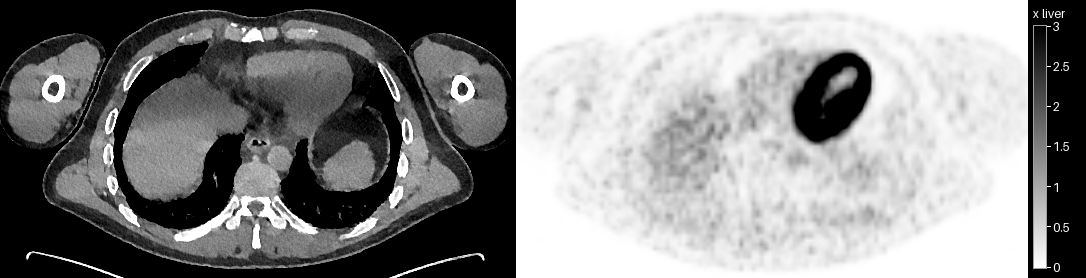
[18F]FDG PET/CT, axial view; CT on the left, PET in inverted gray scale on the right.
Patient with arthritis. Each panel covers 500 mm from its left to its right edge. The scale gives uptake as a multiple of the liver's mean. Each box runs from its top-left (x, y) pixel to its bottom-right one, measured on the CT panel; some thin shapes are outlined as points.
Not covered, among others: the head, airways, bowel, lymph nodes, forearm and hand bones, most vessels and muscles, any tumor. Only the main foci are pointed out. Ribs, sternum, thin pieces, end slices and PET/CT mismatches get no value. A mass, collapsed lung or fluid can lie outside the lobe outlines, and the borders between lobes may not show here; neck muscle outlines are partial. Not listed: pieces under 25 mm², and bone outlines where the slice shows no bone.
Lower chest and upper abdomen.
Structures:
- Liver: (121, 78) to (235, 200)
- Left lower lobe: outline (394, 115) (401, 125) (397, 175) (392, 191) (374, 214) (346, 227) (319, 227) (298, 217) (282, 192) (282, 181) (290, 174) (298, 145) (304, 142) (307, 172) (322, 193) (355, 195) (367, 192) (380, 184) (390, 169) (393, 138) (388, 118)
- Right lower lobe: outline (130, 107) (132, 112) (119, 145) (120, 169) (129, 191) (147, 204) (166, 207) (191, 199) (204, 183) (207, 161) (216, 142) (226, 136) (243, 136) (238, 147) (240, 163) (232, 176) (231, 191) (214, 217) (197, 226) (170, 229) (133, 212) (121, 191) (113, 164) (116, 118) (121, 110)
- Right middle lobe: outline (202, 43) (205, 46) (198, 52) (194, 63) (161, 81) (134, 106) (121, 109) (136, 76) (152, 61) (176, 47)
- Left upper lobe: (367, 70) to (395, 117)
- Spleen: (321, 141) to (377, 191)
- Myocardium: (280, 54) to (353, 129); over 3 x liver, where the scale ends
- Left ventricle: (300, 60) to (345, 107); mean uptake 1.8 times the liver's
- Right ventricle: (244, 48) to (325, 98); mean uptake 0.9 times the liver's
- Aorta: (267, 145) to (291, 169); mean uptake 0.9 times the liver's
- Inferior vena cava: (218, 107) to (246, 132); mean uptake 1.0 times the liver's
- Left deep back muscles: (261, 225) to (317, 253); mean uptake 0.4 times the liver's
- Right deep back muscles: (198, 224) to (251, 252); mean uptake 0.5 times the liver's
- Left humerus: (451, 75) to (473, 101); mean uptake 0.1 times the liver's
- Right humerus: (41, 73) to (65, 101); mean uptake 0.2 times the liver's
- Sternum: (240, 28) to (265, 41)
- Vertebrae (parts of two levels): outline (236, 182) (242, 192) (268, 195) (269, 207) (286, 222) (286, 227) (278, 229) (262, 218) (264, 204) (252, 200) (246, 204) (251, 215) (242, 218) (238, 226) (227, 229) (226, 222) (241, 207) and (252, 227) to (260, 247)
- Right ribs: outline (144, 57) (150, 59) (134, 77) (130, 87) (123, 90) (123, 83) (127, 74) (135, 63) and (106, 110) to (116, 135) and (104, 145) to (113, 164) and (107, 177) to (117, 195) and outline (234, 196) (238, 206) (219, 226) (196, 238) (174, 238) (178, 233) (190, 231) (214, 219) and (120, 205) to (140, 226)
- Left ribs: (380, 65) to (399, 102) and (401, 120) to (411, 144) and (397, 156) to (407, 176) and (389, 188) to (402, 209) and outline (276, 196) (290, 213) (314, 228) (316, 233) (304, 232) (292, 226) (273, 206) (272, 202) and (338, 219) to (376, 239)